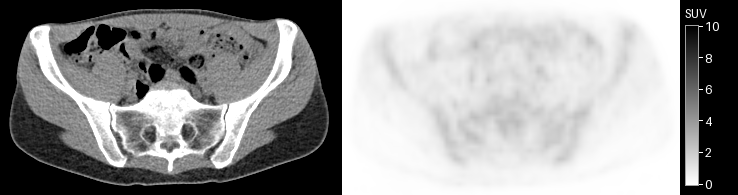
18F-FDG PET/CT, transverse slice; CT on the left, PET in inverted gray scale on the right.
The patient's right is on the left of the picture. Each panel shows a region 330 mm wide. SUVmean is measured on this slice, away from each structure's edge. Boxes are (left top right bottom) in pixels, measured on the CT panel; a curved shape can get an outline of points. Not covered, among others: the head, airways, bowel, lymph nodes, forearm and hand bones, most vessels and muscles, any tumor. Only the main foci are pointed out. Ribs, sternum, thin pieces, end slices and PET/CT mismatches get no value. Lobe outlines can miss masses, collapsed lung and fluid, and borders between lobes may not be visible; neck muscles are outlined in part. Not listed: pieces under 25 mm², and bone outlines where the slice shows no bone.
Pelvic level.
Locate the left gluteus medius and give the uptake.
Outline 302,56 309,59 314,73 303,106 252,140 244,141 253,114 265,99 295,76; SUVmean about 0.6.
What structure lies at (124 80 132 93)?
Right iliac vein.
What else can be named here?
Left iliac vein: (201 82 210 95)
Right ilium: outline 39,25 49,27 50,52 64,78 85,96 109,104 109,129 124,157 123,166 115,166 107,160 78,102 51,83 42,70 30,39 31,30; SUVmean about 1.6
Left iliopsoas: (205 37 280 99); SUVmean about 0.8
Sacrum: (110 88 226 170); SUVmean about 1.9
Right deep back muscles: (135 156 166 172); SUVmean about 0.8
Left ilium: outline 279,19 289,20 297,28 291,45 289,70 280,83 261,97 247,117 229,163 216,167 211,156 227,133 225,114 228,107 251,96 270,75 278,59; SUVmean about 1.6
Right iliopsoas: (56 53 126 99); SUVmean about 0.8
Right gluteus minimus: (33 60 61 93)
Right gluteus maximus: (58 131 100 156); SUVmean about 0.5
Right iliac artery: (127 73 135 81)
Right gluteus medius: outline 25,71 32,73 86,119 92,131 90,140 31,109 21,86 21,74; SUVmean about 0.5
Left gluteus maximus: (239 133 274 155)
Left deep back muscles: (176 157 203 170)
Left gluteus minimus: (284 71 294 83)